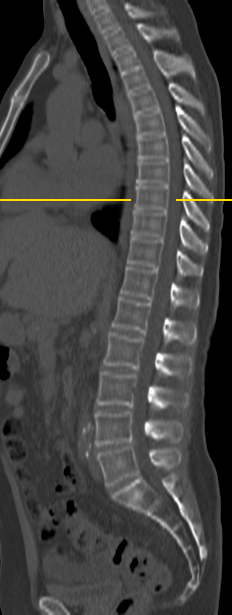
The yellow line on this side view shows where the following axial slice lies.
The line crosses the T9 vertebral body.
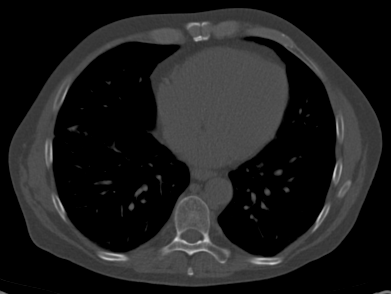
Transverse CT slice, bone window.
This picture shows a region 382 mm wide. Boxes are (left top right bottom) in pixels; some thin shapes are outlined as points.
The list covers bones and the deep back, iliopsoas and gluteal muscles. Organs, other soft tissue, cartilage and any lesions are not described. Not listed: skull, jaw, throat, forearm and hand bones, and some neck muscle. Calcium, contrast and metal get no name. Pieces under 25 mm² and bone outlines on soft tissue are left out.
Structures:
- Part of T8: (188 267 192 274)
- T9 vertebra: (157 196 227 262)
- Left 5th rib: (290 45 321 75)
- Left 6th rib: (336 115 343 143)
- Left 7th rib: (333 161 341 186)
- Left 8th rib: (311 204 329 232)
- Left 9th rib: (247 258 280 263) and (223 249 229 255)
- Right 6th rib: (53 84 67 109)
- Right 7th rib: (45 141 52 166)
- Right 8th rib: (53 195 67 223)
- Right 9th rib: (99 252 129 260)
- Sternum: (194 25 207 40)
- Left scapula: (339 181 349 195)
- Left deep back muscles: (196 255 241 274)
- Right deep back muscles: (139 253 186 271)